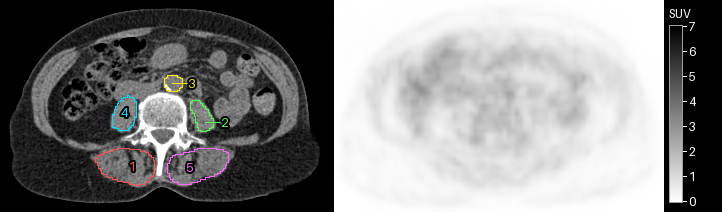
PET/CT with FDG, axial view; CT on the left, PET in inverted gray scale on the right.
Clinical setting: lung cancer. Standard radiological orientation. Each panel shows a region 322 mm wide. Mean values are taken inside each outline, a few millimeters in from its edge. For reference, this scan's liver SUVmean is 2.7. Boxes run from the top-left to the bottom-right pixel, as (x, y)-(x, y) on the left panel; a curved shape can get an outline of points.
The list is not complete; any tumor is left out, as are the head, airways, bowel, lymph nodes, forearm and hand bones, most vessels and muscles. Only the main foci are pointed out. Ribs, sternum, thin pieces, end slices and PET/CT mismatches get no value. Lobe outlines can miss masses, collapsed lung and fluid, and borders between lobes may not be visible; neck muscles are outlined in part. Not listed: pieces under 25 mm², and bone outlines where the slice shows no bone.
Abdominal level.
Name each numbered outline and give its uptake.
1: right paraspinal muscles, mean SUV 0.8
2: left psoas muscle, mean SUV 1.2
3: aorta, mean SUV 1.9, below the liver
4: right psoas muscle, mean SUV 1.1
5: left paraspinal muscles, mean SUV 0.8
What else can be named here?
IVC: (138, 88)-(156, 96)
Vertebra: outline (155, 94) (179, 97) (185, 106) (186, 131) (203, 141) (203, 144) (190, 142) (185, 148) (172, 142) (166, 148) (159, 176) (154, 143) (149, 140) (145, 144) (132, 144) (123, 139) (137, 130) (141, 122) (140, 105); mean SUV 1.7